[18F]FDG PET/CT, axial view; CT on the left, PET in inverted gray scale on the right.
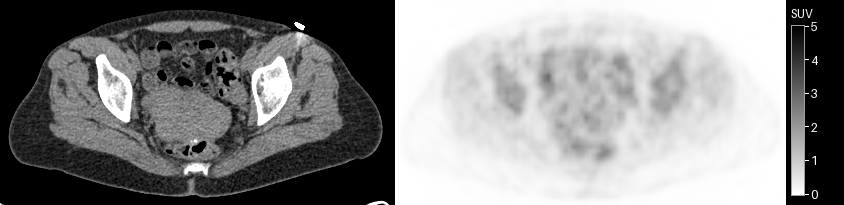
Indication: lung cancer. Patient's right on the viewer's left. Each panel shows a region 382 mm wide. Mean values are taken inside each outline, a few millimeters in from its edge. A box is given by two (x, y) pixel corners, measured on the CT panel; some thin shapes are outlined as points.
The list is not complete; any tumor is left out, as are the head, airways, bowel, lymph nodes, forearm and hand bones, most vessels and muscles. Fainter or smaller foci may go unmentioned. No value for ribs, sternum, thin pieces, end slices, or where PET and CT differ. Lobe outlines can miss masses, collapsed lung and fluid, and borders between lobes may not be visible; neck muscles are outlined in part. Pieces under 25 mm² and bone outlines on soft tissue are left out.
The slice passes through the pelvis.
[{"structure": "left external iliac or femoral artery", "location": "(248, 47)-(256, 55)"}, {"structure": "right external iliac or femoral artery", "location": "(126, 50)-(134, 58)"}, {"structure": "left external iliac or femoral vein", "location": "(240, 53)-(251, 69)"}, {"structure": "right external iliac or femoral vein", "location": "(132, 57)-(141, 69)"}, {"structure": "left gluteus maximus", "location": "outline (334, 107) (338, 113) (338, 126) (327, 135) (269, 153) (256, 163) (234, 172) (220, 172) (219, 165) (228, 156) (257, 137) (277, 128) (311, 121)", "uptake": "SUVmean 0.5"}, {"structure": "right gluteus maximus", "location": "outline (57, 111) (124, 134) (168, 162) (173, 172) (168, 175) (155, 173) (111, 153) (66, 140) (54, 130)", "uptake": "SUVmean 0.5"}, {"structure": "left gluteus medius", "location": "(285, 64)-(333, 120)", "uptake": "SUVmean 0.8"}, {"structure": "right gluteus medius", "location": "(51, 70)-(90, 118)", "uptake": "SUVmean 0.7"}, {"structure": "left gluteus minimus", "location": "outline (303, 61) (310, 62) (305, 92) (295, 109) (280, 116) (288, 103) (297, 71)", "uptake": "SUVmean 0.9"}, {"structure": "right gluteus minimus", "location": "outline (75, 64) (84, 65) (91, 87) (107, 110) (89, 103) (75, 86) (72, 80)", "uptake": "SUVmean 0.8"}, {"structure": "left iliopsoas", "location": "(251, 37)-(296, 66)", "uptake": "SUVmean 0.7"}, {"structure": "right iliopsoas", "location": "(83, 39)-(133, 76)", "uptake": "SUVmean 0.7"}, {"structure": "left ilium and acetabulum", "location": "(252, 56)-(291, 124)", "uptake": "SUVmean 1.7"}, {"structure": "right ilium", "location": "(95, 56)-(131, 121)", "uptake": "SUVmean 1.7"}, {"structure": "coccyx or lowest sacrum", "location": "(185, 164)-(207, 172)"}]